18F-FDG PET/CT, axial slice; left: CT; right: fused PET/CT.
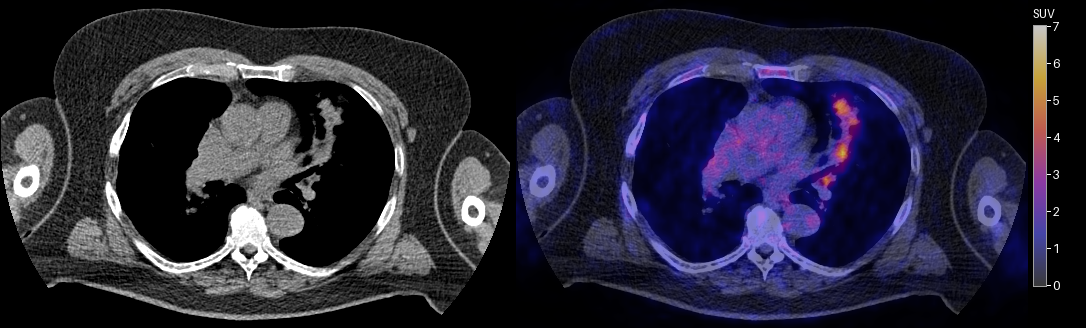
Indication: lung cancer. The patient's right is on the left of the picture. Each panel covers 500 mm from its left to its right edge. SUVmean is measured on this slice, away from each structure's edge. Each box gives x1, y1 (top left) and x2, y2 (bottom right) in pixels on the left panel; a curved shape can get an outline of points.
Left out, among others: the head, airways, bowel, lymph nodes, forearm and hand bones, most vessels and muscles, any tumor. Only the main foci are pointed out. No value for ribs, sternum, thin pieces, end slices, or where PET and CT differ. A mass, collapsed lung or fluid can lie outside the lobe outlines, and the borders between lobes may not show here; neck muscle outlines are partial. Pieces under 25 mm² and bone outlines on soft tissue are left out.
Chest.
[{"structure": "left lower lobe", "location": "x1=274 y1=187 x2=382 y2=265", "uptake": "SUVmean 0.5"}, {"structure": "right lower lobe", "location": "x1=123 y1=181 x2=243 y2=260", "uptake": "SUVmean 0.6"}, {"structure": "right middle lobe", "location": "x1=138 y1=158 x2=191 y2=183"}, {"structure": "left upper lobe", "location": "outline 258,78 272,81 279,91 285,88 279,81 318,85 332,81 344,84 364,98 384,124 382,129 387,131 393,149 393,173 384,205 366,202 347,191 319,186 334,166 351,167 346,161 335,163 341,143 347,137 349,99 326,83 312,90 313,106 309,105 310,98 305,101 305,112 312,130 308,144 303,147 306,132 298,110 285,97 255,93 249,85 and x1=317 y1=129 x2=322 y2=136", "uptake": "SUVmean 0.6"}, {"structure": "right upper lobe", "location": "x1=117 y1=78 x2=228 y2=203", "uptake": "SUVmean 0.6"}, {"structure": "aorta", "location": "x1=223 y1=104 x2=259 y2=143 and x1=268 y1=203 x2=303 y2=237", "uptake": "SUVmean 1.7"}, {"structure": "pulmonary artery", "location": "x1=195 y1=151 x2=254 y2=182 and x1=306 y1=189 x2=314 y2=199", "uptake": "SUVmean 1.4"}, {"structure": "main pulmonary artery", "location": "x1=260 y1=103 x2=290 y2=143", "uptake": "SUVmean 1.5"}, {"structure": "left deep back muscles", "location": "x1=254 y1=266 x2=297 y2=291", "uptake": "SUVmean 0.9"}, {"structure": "right deep back muscles", "location": "x1=200 y1=263 x2=243 y2=288", "uptake": "SUVmean 0.9"}, {"structure": "left humerus", "location": "x1=462 y1=196 x2=484 y2=226", "uptake": "SUVmean 1.0"}, {"structure": "right humerus", "location": "x1=13 y1=165 x2=38 y2=197", "uptake": "SUVmean 1.1"}, {"structure": "sternum", "location": "x1=239 y1=64 x2=280 y2=79"}, {"structure": "vertebrae (parts of two levels)", "location": "x1=232 y1=207 x2=265 y2=245 and x1=254 y1=249 x2=266 y2=259 and x1=232 y1=250 x2=243 y2=259 and x1=234 y1=257 x2=266 y2=276"}, {"structure": "right ribs", "location": "x1=151 y1=69 x2=181 y2=88 and x1=111 y1=114 x2=128 y2=154 and x1=106 y1=183 x2=120 y2=219 and outline 228,238 232,248 227,254 207,266 187,271 164,270 137,245 140,243 158,257 180,264 193,263 216,253"}, {"structure": "left ribs", "location": "x1=354 y1=86 x2=382 y2=113 and x1=395 y1=146 x2=402 y2=174 and x1=377 y1=198 x2=394 y2=234 and outline 267,240 280,253 300,264 315,269 336,270 327,274 309,274 287,268 266,251 264,246"}]
A focus of increased uptake lies in the chest, left of the midline, at x1=320 y1=143 x2=331 y2=161; peak SUV 5.9 in this picture. Focal uptake in the chest, left of the midline, at x1=319 y1=101 x2=332 y2=114: peak SUV 4.9 in this picture.